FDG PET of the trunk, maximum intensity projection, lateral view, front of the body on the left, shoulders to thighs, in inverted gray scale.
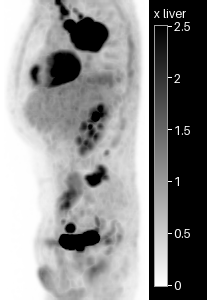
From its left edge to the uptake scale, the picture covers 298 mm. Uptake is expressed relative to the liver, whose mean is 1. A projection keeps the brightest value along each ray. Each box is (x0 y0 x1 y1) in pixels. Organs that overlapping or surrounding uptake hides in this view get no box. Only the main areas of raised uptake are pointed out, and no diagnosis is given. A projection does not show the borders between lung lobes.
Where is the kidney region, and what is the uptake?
At (74 94 114 160); peak over 2.5 x liver, where the scale ends.
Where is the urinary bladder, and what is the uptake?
At (53 229 99 253); peak over 2.5 x liver, where the scale ends.
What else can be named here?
Liver: (23 68 120 143); projected value about 1.1 x the liver's mean
Heart: (25 43 90 93); peak over 2.5 x liver, where the scale ends
An area of increased uptake lies at the level of the chest, covering (53 0 75 33); peak over 2.5 x liver, where the scale ends. An area of increased uptake lies at the level of the chest, covering (69 17 108 53); peak over 2.5 x liver, where the scale ends. Focal uptake at the level of the pelvis, at (85 167 105 185): peak over 2.5 x liver, where the scale ends. A focus of increased uptake lies at the level of the chest, at (72 7 83 20); peak over 2.5 x liver, where the scale ends. There is a focus of increased uptake at the level of the chest (peak uptake 1.6 times the liver's mean), at (94 74 112 85). At the edge of a vertebra, degenerative change or muscle can take up FDG; infection, inflammation or a tumor can look the same.
Further areas of uptake project over the abdomen or pelvis at (63 222 75 233) and (63 199 69 208); highest among them: peak over 2.5 x liver, where the scale ends.